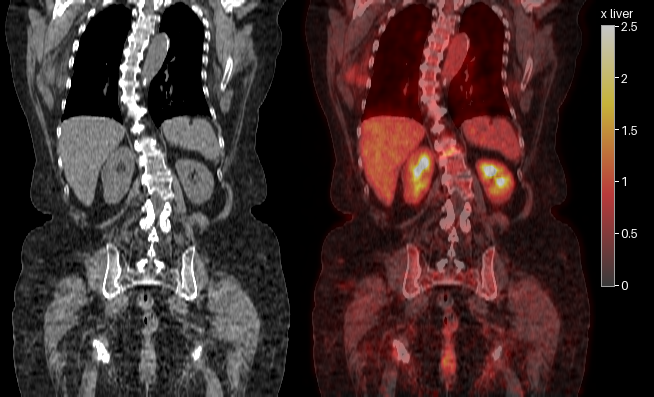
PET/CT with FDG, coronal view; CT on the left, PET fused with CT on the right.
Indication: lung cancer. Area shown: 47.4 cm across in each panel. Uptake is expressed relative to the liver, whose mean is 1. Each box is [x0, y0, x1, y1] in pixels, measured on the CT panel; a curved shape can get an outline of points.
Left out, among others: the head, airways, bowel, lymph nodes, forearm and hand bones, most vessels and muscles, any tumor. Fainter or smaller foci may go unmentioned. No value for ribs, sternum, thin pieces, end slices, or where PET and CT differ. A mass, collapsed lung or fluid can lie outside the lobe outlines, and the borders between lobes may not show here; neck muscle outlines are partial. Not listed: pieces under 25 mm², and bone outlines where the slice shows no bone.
The plane lies in the back part of the trunk.
| Structure | Location | Uptake |
|---|---|---|
| left kidney | [176, 159, 213, 202] | mean uptake 1.5 times the liver's |
| right kidney | [102, 147, 134, 202] | mean uptake 1.4 times the liver's |
| liver | [59, 116, 124, 205] | mean uptake on this slice 1.0 times the whole liver's mean |
| left lower lobe | [149, 50, 209, 127] | mean uptake 0.4 times the liver's |
| right lower lobe | [62, 50, 121, 121] | mean uptake 0.4 times the liver's |
| left upper lobe | [160, 3, 203, 68] | mean uptake 0.3 times the liver's |
| right upper lobe | [79, 3, 130, 49] | mean uptake 0.3 times the liver's |
| spleen | [162, 116, 219, 158] | mean uptake 0.8 times the liver's |
| aorta | [141, 34, 168, 83] | mean uptake 0.8 times the liver's |
| left deep back muscles | [165, 231, 192, 252] | mean uptake 0.2 times the liver's |
| right deep back muscles | [115, 213, 143, 258] | mean uptake 0.2 times the liver's |
| left gluteus maximus | [207, 275, 256, 390] | mean uptake 0.3 times the liver's |
| right gluteus maximus | [46, 275, 85, 371] | mean uptake 0.4 times the liver's |
| left gluteus medius | [194, 253, 210, 287] | mean uptake 0.3 times the liver's |
| right gluteus medius | [85, 247, 106, 287] | mean uptake 0.3 times the liver's |
| left psoas | [173, 178, 185, 215] | - |
| right psoas | [128, 178, 138, 202] | - |
| left ilium | [178, 247, 196, 299] | mean uptake 0.6 times the liver's |
| left ischium | [192, 344, 200, 358] | - |
| right ilium | [103, 244, 120, 299] | mean uptake 0.6 times the liver's |
| right ischium | [93, 341, 109, 362] | mean uptake 0.3 times the liver's |
| sacrum | [119, 259, 179, 293] | mean uptake 0.6 times the liver's |
| left humerus | [224, 0, 244, 5] | - |
| left scapula | [221, 56, 231, 87] and [221, 0, 233, 12] | - |
| right scapula | [53, 0, 85, 18] | mean uptake 0.5 times the liver's |
| vertebrae (parts of 16 levels) | [132, 0, 143, 5] and [154, 0, 162, 8] and [136, 9, 154, 30] and [131, 28, 150, 43] and [125, 41, 146, 55] and [123, 53, 140, 68] and [122, 66, 136, 80] and [120, 84, 136, 96] and [125, 100, 138, 112] and [136, 125, 140, 127] and [141, 138, 148, 143] and [141, 141, 157, 162] and [141, 153, 169, 177] and [147, 178, 173, 199] and [141, 200, 154, 227] and [160, 203, 170, 230] and [139, 219, 143, 227] and [166, 219, 170, 230] and [148, 228, 157, 240] and [147, 244, 154, 255] | mean uptake 0.7 times the liver's |
| right ribs | [103, 0, 113, 5] and [88, 9, 94, 18] and [133, 9, 137, 15] and [133, 22, 134, 27] and [78, 25, 84, 33] and [73, 41, 77, 52] and [69, 56, 73, 68] and [66, 78, 70, 87] and [62, 100, 64, 112] and [57, 128, 60, 137] and [58, 159, 61, 165] and [64, 188, 67, 193] | - |
| left ribs | [164, 0, 170, 5] and [193, 6, 201, 15] and [157, 16, 159, 21] and [203, 16, 207, 27] and [205, 28, 209, 40] and [203, 41, 208, 52] and [202, 53, 207, 65] and [201, 69, 206, 80] and [203, 88, 208, 96] and [210, 109, 215, 118] and [220, 138, 223, 146] and [218, 169, 221, 177] | - |
Increased uptake in or close to the left kidney lies at [183, 166, 196, 177] and [196, 178, 205, 187]; highest among them: peak above 2.5 times the liver's mean, the top of the scale. On PET there is increased uptake at [114, 156, 128, 177], in or next to the right kidney (peak above 2.5 times the liver's mean, the top of the scale).